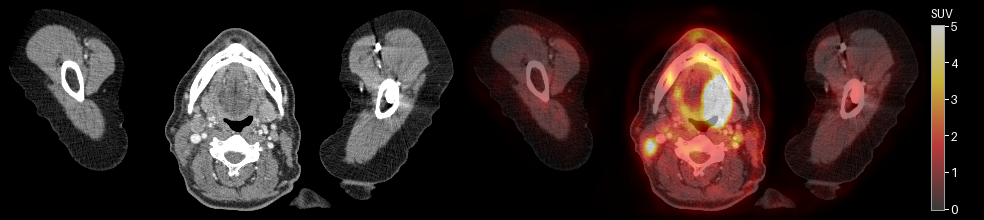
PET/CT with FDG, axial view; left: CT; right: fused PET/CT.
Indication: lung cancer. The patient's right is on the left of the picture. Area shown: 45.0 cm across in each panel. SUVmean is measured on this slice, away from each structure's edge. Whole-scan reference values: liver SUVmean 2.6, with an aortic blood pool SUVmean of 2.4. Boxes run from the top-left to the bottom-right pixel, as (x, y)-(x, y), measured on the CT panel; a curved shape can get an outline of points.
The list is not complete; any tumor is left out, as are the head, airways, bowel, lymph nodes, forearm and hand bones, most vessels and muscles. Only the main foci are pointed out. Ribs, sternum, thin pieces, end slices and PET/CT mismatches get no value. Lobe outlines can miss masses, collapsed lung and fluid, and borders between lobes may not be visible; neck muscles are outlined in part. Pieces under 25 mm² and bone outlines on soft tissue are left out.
Level of the middle cervical spine.
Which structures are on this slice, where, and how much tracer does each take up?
Structures:
Left humerus: (376, 78)-(398, 118); SUVmean 1.3
Right humerus: (61, 59)-(83, 101); SUVmean 0.7
Cervical vertebra: (210, 135)-(261, 175); SUVmean 1.9
A focus of increased uptake lies at the level of the middle of the neck, left of the midline, in front of the spine, at (235, 72)-(266, 127); peak above SUV 5, the top of the scale. There is a focus of increased uptake at the level of the middle of the neck, far right of the midline (peak above SUV 5, the top of the scale), at (181, 139)-(190, 153). A focus of increased uptake lies at the level of the middle of the neck, over 4 cm in front of the spine, near the midline, at (234, 54)-(248, 62); peak SUV 4.3 in this picture.